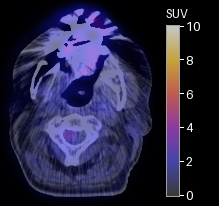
18F-FDG PET/CT, transverse slice; PET fused with CT.
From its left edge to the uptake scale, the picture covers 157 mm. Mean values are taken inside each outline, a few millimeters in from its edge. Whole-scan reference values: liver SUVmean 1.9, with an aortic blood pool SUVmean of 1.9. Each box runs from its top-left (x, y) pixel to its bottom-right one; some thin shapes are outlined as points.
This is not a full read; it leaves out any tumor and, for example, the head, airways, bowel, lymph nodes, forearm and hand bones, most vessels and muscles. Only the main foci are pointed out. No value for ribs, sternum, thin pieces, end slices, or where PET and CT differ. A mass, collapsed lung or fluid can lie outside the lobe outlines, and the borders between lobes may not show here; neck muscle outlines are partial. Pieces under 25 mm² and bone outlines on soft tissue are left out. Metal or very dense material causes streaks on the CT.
Level of the upper cervical spine.
Structures:
- Cervical vertebra: (47, 114) to (101, 165); SUVmean 1.4
Focal uptake at the level of the upper neck, over 4 cm in front of the spine, at (87, 14) to (108, 34): peak SUV 3.1 in this picture. Focal uptake at the level of the upper neck, near the midline, next to the spine, at (65, 130) to (73, 138): peak SUV 3.0 in this picture. At the edge of a vertebra, degenerative change or muscle can take up FDG; infection, inflammation or a tumor can look the same.